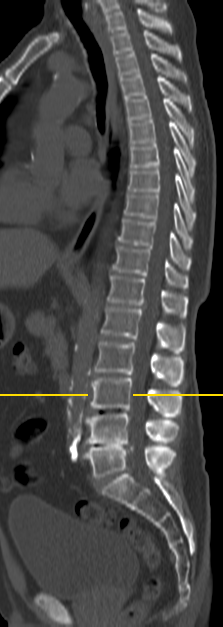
Sagittal CT along the spine; the yellow line, broken over the vertebra, marks the level of the next picture.
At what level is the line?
The line crosses the L3 vertebral body.
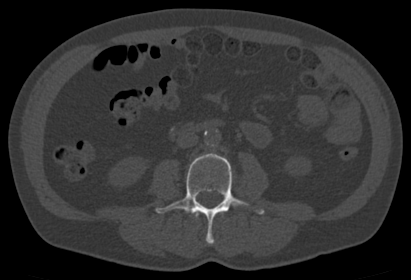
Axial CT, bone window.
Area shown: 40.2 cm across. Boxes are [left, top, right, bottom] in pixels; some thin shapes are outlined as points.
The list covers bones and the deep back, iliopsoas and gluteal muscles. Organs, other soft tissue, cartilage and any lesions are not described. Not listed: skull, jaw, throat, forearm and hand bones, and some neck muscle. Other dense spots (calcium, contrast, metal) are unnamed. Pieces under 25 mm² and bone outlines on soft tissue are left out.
Structures:
- L3: outline 207,154 219,155 229,163 229,193 233,199 245,203 230,204 226,210 214,214 212,242 206,239 209,222 202,211 180,207 163,213 157,211 157,208 165,208 186,196 190,163
- Left paraspinal muscles: [217, 212, 291, 253]
- Right paraspinal muscles: [123, 214, 205, 254]
- Left psoas muscle: [240, 152, 266, 198]
- Right psoas muscle: [150, 160, 179, 199]